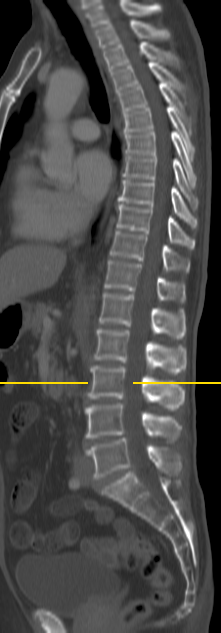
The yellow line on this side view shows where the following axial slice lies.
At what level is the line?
The line runs through the body of L3.
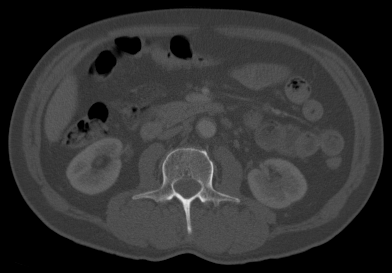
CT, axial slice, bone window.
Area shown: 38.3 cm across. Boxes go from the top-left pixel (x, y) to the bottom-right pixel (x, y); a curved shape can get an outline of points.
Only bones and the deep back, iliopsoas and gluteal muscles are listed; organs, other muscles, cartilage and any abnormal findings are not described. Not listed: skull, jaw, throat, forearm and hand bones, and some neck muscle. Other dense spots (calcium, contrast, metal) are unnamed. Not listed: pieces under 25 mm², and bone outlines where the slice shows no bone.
L3 vertebra: outline (188, 147) (207, 153) (213, 164) (211, 188) (239, 200) (220, 200) (218, 205) (214, 205) (211, 200) (202, 202) (195, 197) (190, 203) (190, 232) (182, 201) (174, 195) (165, 200) (132, 197) (159, 189) (163, 183) (162, 167) (166, 155) (172, 150). Left deep back muscles: (194, 204) to (264, 249). The right deep back muscles are at (109, 203) to (184, 246). The left psoas is at (215, 147) to (241, 191). The right psoas is at (139, 146) to (161, 186).